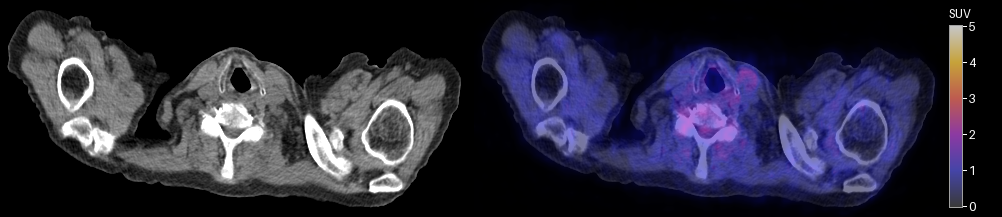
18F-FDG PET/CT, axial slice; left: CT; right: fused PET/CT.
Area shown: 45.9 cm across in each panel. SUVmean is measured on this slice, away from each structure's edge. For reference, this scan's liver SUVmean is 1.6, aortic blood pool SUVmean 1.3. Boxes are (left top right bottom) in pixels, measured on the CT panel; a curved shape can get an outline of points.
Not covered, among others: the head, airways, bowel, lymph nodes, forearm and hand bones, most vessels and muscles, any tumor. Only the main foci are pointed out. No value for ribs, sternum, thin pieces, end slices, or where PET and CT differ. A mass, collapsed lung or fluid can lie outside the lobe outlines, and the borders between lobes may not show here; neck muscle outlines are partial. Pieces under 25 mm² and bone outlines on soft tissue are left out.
Level of the lower cervical spine.
| Structure | Location | Uptake |
|---|---|---|
| left deep back muscles (part) | (237 145 260 173) | SUVmean 1.1 |
| right deep back muscles (part) | (191 137 217 167) | SUVmean 1.0 |
| left clavicle | (304 113 352 175) | SUVmean 0.8 |
| right clavicle | (91 128 118 155) | SUVmean 0.8 |
| left humerus | (361 100 413 165) | SUVmean 0.6 |
| right humerus | (57 58 93 114) | SUVmean 0.4 |
| left scapula | (370 173 401 193) and outline 335,129 342,135 345,156 349,159 359,160 359,164 333,153 328,138 | SUVmean 0.4 |
| right scapula | (61 116 92 145) | SUVmean 0.7 |
| cervical vertebrae (parts of two levels) | (201 104 251 126) and outline 204,119 216,121 228,139 236,139 252,127 265,131 259,138 241,140 231,148 231,177 224,177 221,173 226,161 223,141 213,129 201,126 and (201 127 216 135) | SUVmean 1.5 |